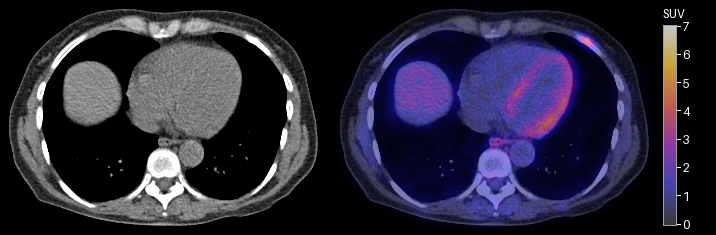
FDG PET/CT, axial slice; left: CT; right: fused PET/CT.
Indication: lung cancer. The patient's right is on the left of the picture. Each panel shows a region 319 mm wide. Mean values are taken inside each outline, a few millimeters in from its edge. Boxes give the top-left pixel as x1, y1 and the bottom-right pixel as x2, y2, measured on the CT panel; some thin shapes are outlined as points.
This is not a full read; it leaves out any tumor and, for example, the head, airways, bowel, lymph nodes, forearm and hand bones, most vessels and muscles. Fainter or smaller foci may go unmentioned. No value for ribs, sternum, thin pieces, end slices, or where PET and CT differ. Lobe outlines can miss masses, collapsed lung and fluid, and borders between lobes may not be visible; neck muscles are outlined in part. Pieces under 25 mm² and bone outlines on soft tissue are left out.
Level of the lung bases and upper abdomen.
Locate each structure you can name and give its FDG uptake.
The liver is at x1=65 y1=62 x2=119 y2=121, SUVmean about 2.0. Left lower lobe x1=186 y1=98 x2=285 y2=198: SUVmean about 0.5. The right lower lobe is at x1=43 y1=70 x2=157 y2=201, SUVmean about 0.5. The right middle lobe is at x1=55 y1=32 x2=156 y2=91, SUVmean about 0.5. Left upper lobe x1=215 y1=33 x2=285 y2=107: SUVmean about 0.3. Myocardium outline 217,50 233,53 239,59 244,86 230,120 221,129 203,134 198,127 221,118 234,97 237,72 231,59 215,58 199,81 181,96 177,106 174,95 178,85: SUVmean about 2.7. The left atrium is at x1=172 y1=110 x2=197 y2=129, SUVmean about 1.6. Right atrium x1=128 y1=72 x2=171 y2=127: SUVmean about 1.0. The left ventricle is at x1=178 y1=58 x2=236 y2=126, SUVmean about 1.6. Right ventricle, x1=146 y1=44 x2=216 y2=97, SUVmean about 1.2. Aorta, x1=178 y1=141 x2=204 y2=167, SUVmean about 1.3. Inferior vena cava: x1=132 y1=115 x2=157 y2=132. Left deep back muscles, x1=169 y1=196 x2=211 y2=215, SUVmean about 1.1. The right deep back muscles are at x1=126 y1=198 x2=161 y2=215, SUVmean about 1.2. Sternum: x1=155 y1=29 x2=168 y2=37. Vertebrae (parts of two levels): x1=148 y1=150 x2=179 y2=177 and x1=148 y1=182 x2=157 y2=191 and x1=172 y1=184 x2=181 y2=189 and x1=146 y1=187 x2=182 y2=208. Right ribs at x1=52 y1=36 x2=82 y2=69 and x1=37 y1=82 x2=45 y2=100 and x1=37 y1=108 x2=42 y2=129 and x1=41 y1=141 x2=48 y2=163 and x1=128 y1=175 x2=149 y2=198 and x1=60 y1=182 x2=94 y2=206. Left ribs: x1=246 y1=36 x2=270 y2=55 and x1=283 y1=75 x2=291 y2=91 and x1=286 y1=102 x2=291 y2=118 and x1=280 y1=130 x2=285 y2=149 and x1=252 y1=164 x2=274 y2=194 and x1=179 y1=176 x2=203 y2=198.